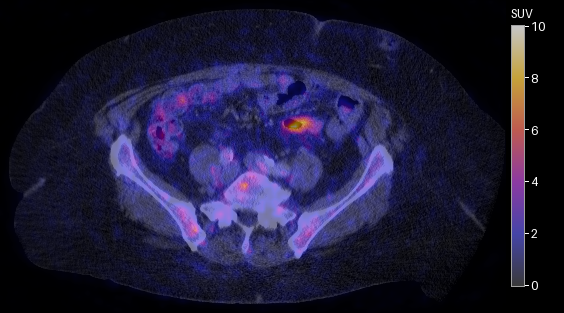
FDG PET/CT, transverse slice; PET fused with CT.
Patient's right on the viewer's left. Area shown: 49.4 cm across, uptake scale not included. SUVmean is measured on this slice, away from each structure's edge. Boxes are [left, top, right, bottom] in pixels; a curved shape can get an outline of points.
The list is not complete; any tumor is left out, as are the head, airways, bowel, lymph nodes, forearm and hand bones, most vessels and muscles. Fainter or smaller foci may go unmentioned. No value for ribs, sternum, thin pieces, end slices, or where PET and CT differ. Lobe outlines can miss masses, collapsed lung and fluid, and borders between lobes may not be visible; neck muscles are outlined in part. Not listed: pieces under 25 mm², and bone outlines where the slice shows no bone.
The slice passes through the pelvis.
Left iliac artery: [258, 156, 290, 175]. Right iliac artery at [220, 148, 233, 164]. Left common iliac vein at [245, 154, 271, 173]. Right iliac vein [220, 162, 237, 181]: SUVmean 1.6. The left deep back muscles are at [251, 234, 287, 266], SUVmean 1.0. Right deep back muscles, [205, 228, 241, 263], SUVmean 1.0. Right gluteus maximus: [146, 237, 179, 249]. Left gluteus medius, outline 382,176 387,177 390,186 387,207 378,220 365,224 339,243 331,246 314,244 317,234 361,199, SUVmean 1.0. Right gluteus medius, [115, 177, 177, 233], SUVmean 1.0. Left psoas [291, 153, 321, 189]: SUVmean 1.4. The left iliacus is at outline 363,154 367,154 367,164 353,189 333,203 311,207 315,199 336,190 351,175, SUVmean 1.3. Right psoas [189, 147, 219, 184]: SUVmean 1.6. Right iliacus at outline 143,167 173,185 181,191 182,196 172,195 158,186 149,178. Left ilium outline 377,144 384,145 390,154 393,162 390,172 380,176 362,195 332,216 311,237 297,258 288,241 297,232 302,214 330,207 347,196 359,183: SUVmean 2.6. Right ilium outline 121,133 130,137 134,161 142,173 169,196 193,207 196,223 205,233 196,250 189,247 169,211 133,179 124,173 118,175 112,166 111,145: SUVmean 2.6. The sacrum is at outline 228,200 249,205 277,202 278,207 294,213 294,218 276,226 258,224 245,243 245,233 239,224 233,220 220,224 200,209 209,202 227,204, SUVmean 2.0. Vertebra [225, 173, 281, 201]: SUVmean 3.0.
There is increased uptake outside the named organs at [283, 117, 311, 132] (peak SUV 9.5 in this picture).